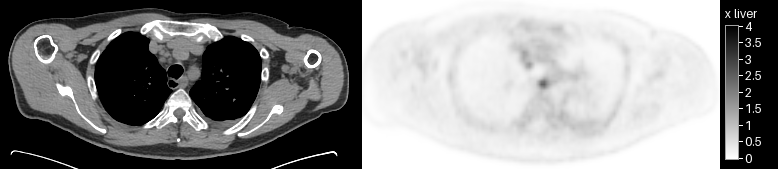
[18F]FDG PET/CT, axial view; left: CT; right: PET, darker meaning more uptake.
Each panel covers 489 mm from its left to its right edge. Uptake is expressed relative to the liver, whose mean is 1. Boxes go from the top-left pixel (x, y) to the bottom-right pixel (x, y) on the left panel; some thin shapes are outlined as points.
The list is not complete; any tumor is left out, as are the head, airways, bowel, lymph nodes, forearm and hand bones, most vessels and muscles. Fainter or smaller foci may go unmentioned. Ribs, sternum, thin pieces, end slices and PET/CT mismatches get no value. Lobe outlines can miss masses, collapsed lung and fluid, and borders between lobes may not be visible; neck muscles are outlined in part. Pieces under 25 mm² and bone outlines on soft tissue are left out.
Chest.
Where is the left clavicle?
At (196, 36) to (202, 40).
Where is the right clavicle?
At (153, 29) to (162, 39).
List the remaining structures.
Right scapula: outline (57, 83) (70, 88) (80, 113) (97, 127) (104, 129) (104, 132) (96, 129) (78, 112) (73, 100) (69, 96) (60, 93)
Left humerus: (304, 50) to (321, 67); mean uptake 0.2 times the liver's
Left deep back muscles: (181, 125) to (201, 140); mean uptake 0.5 times the liver's
Left upper lobe: (190, 38) to (260, 120); mean uptake 0.3 times the liver's
Right deep back muscles: (151, 123) to (176, 140); mean uptake 0.5 times the liver's
Right upper lobe: (96, 33) to (170, 125); mean uptake 0.2 times the liver's
Right ribs: (108, 30) to (120, 40) and (90, 50) to (99, 63) and (88, 77) to (96, 98) and (145, 105) to (167, 127)
Sternum: (156, 20) to (202, 36)
Left ribs: (213, 26) to (222, 40) and (241, 35) to (252, 40) and (260, 49) to (268, 58) and (261, 67) to (268, 80) and outline (253, 107) (255, 107) (254, 113) (243, 127) (235, 132) (224, 133) (243, 119) and (191, 108) to (206, 128)
Left scapula: outline (275, 105) (282, 106) (281, 112) (272, 114) (266, 121) (252, 131) (243, 135) (238, 134) (239, 132) (247, 132) (262, 123)
Vertebrae (parts of two levels): (168, 89) to (191, 106) and (157, 107) to (176, 128) and (183, 108) to (200, 130); mean uptake 0.8 times the liver's
Right humerus: (34, 35) to (57, 63); mean uptake 0.4 times the liver's
Focal uptake in the chest, near the midline, next to the spine, at (176, 79) to (186, 88): peak uptake 2.5 times the liver's mean. There is a focus of increased uptake in the chest, right of the midline, next to the right upper lobe (peak uptake 1.6 times the liver's mean), at (165, 63) to (168, 66).